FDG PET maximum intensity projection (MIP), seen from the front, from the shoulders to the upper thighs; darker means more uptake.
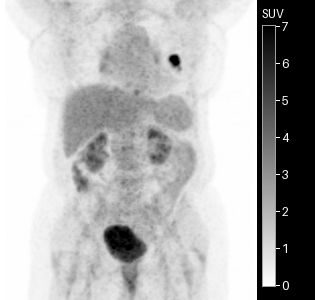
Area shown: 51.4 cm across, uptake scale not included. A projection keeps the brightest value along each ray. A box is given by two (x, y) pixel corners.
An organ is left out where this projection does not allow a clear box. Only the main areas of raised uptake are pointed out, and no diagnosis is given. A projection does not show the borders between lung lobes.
From top to bottom:
- Liver: (61, 84)-(158, 165); projected value about SUV 2.9
- Spleen: (150, 94)-(193, 138); projected value about SUV 2.4
- Left kidney: (141, 122)-(175, 168); peak SUV 5.4 in this picture
- Right kidney: (80, 130)-(110, 177); peak SUV 5.3 in this picture
- Urinary bladder: (102, 224)-(146, 269); peak over SUV 7, where the scale ends
A focus of increased uptake lies in the left lung field, in or next to the left upper lobe, at (167, 53)-(180, 69); peak over SUV 7, where the scale ends. Focal uptake in the region below the hip bones, near the midline, at (124, 274)-(136, 284): peak SUV 5.1 in this picture. Focal uptake in the region below the hip bones, near the midline, at (128, 283)-(134, 291): peak SUV 4.6 in this picture.
Further areas of uptake project over the abdomen or pelvis at (77, 178)-(86, 186); peak SUV 4.8 in this picture.